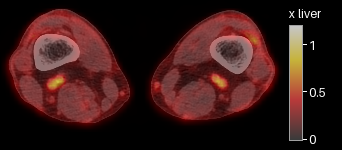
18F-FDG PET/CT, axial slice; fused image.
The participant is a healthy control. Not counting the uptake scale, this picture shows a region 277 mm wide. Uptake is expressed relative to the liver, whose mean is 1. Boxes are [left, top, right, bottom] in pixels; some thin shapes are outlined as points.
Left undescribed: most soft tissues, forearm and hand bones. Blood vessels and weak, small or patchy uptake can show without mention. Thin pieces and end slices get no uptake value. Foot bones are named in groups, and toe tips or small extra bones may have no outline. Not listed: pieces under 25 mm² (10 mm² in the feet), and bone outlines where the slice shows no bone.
The slice passes through the thighs.
Left femur, [209, 35, 252, 73], mean uptake 0.1 times the liver's. The right femur is at [34, 34, 79, 70], mean uptake 0.1 times the liver's.